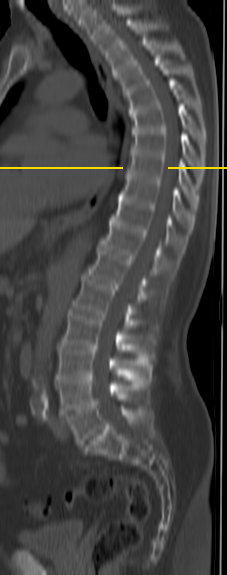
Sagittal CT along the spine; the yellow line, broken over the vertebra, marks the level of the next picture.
The slice is at T8.
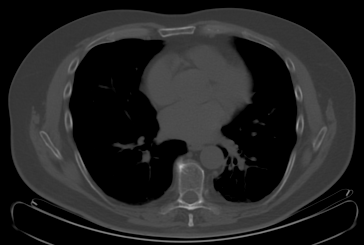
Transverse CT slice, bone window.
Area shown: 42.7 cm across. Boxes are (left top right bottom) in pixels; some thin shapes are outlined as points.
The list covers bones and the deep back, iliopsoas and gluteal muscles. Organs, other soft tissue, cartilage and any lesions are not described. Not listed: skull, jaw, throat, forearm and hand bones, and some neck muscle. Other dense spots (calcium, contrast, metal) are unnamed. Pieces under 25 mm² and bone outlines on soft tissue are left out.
Anatomy:
Part of T7: (188 214 192 226)
T8 vertebra: outline 186,163 195,163 203,171 201,198 217,207 217,213 203,207 176,207 165,213 160,212 162,207 178,199 178,171
Left 4th rib: (258 40 272 47)
Left 5th rib: (285 58 294 71)
Left 6th rib: (295 87 302 101)
Left 7th rib: (296 116 303 133)
Left 8th rib: (270 153 295 199)
Right 4th rib: (86 37 104 49)
Right 5th rib: (68 59 77 73)
Right 6th rib: (64 83 70 99)
Right 7th rib: (65 111 71 131)
Right 8th rib: (75 152 101 196)
Sternum: (159 25 195 36)
Left scapula: (313 128 325 147)
Right scapula: (40 131 60 157)
Left deep back muscles: (195 210 229 224)
Right deep back muscles: (150 210 185 224)